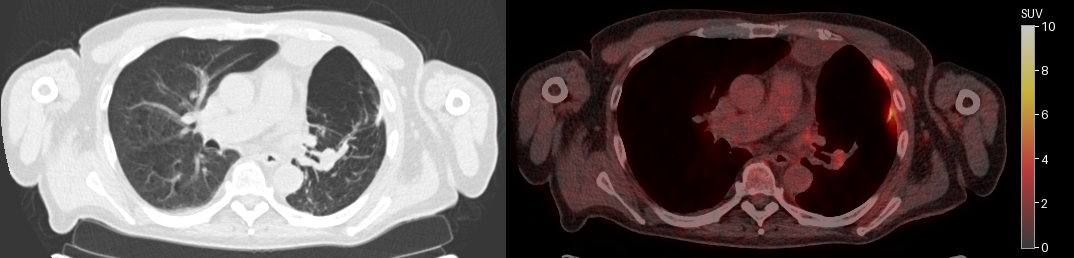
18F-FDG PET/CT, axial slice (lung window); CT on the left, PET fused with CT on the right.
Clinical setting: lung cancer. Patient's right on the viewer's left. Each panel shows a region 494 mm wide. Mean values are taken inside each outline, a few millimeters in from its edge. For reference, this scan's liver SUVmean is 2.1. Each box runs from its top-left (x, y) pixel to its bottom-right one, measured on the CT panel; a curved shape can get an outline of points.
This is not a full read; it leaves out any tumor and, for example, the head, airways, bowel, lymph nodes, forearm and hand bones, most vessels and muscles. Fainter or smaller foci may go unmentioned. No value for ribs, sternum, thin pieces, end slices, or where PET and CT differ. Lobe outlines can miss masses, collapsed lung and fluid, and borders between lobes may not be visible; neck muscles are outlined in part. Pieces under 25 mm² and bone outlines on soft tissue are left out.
Thoracic level.
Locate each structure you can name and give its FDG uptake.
On this slice:
- Left lower lobe: (286, 132) to (385, 215) and (292, 159) to (298, 165) and (326, 155) to (331, 161); SUVmean about 0.5, well below the liver
- Right lower lobe: (120, 145) to (239, 212); SUVmean about 0.5, well below the liver
- Left upper lobe: (306, 46) to (378, 151); SUVmean about 0.4, well below the liver
- Right upper lobe: (107, 37) to (277, 161); SUVmean about 0.4, well below the liver
- Aorta: (218, 74) to (253, 108) and (274, 163) to (302, 193); SUVmean about 1.7, below the liver
- Pulmonary artery: (204, 71) to (290, 141); SUVmean about 1.7, below the liver
- Left deep back muscles: (255, 216) to (294, 236); SUVmean about 0.8
- Right deep back muscles: (208, 214) to (245, 235); SUVmean about 0.7
- Left humerus: (446, 89) to (469, 114); SUVmean about 0.8
- Right humerus: (32, 77) to (57, 102); SUVmean about 0.8
- Left scapula: outline (385, 197) (390, 200) (387, 207) (366, 226) (349, 234) (347, 230) (363, 221)
- Right scapula: outline (91, 172) (97, 175) (103, 189) (133, 220) (132, 223) (105, 196) (88, 185) (87, 177)
- Sternum: (236, 24) to (268, 37)
- Vertebrae (parts of two levels): (231, 163) to (267, 195) and (232, 202) to (243, 208) and (255, 203) to (265, 208) and (231, 205) to (268, 224); SUVmean about 1.8
- Right ribs: (181, 28) to (193, 36) and (120, 49) to (142, 67) and (101, 86) to (111, 108) and (104, 137) to (116, 168) and outline (227, 190) (230, 199) (206, 221) (166, 225) (155, 221) (146, 212) (146, 208) (164, 216) (188, 217) (219, 202)
- Left ribs: (313, 31) to (331, 39) and (363, 60) to (382, 78) and (383, 92) to (394, 110) and (388, 131) to (397, 158) and outline (270, 190) (277, 203) (312, 217) (331, 216) (361, 197) (365, 199) (347, 219) (337, 224) (293, 224) (269, 203) (266, 196)
There is a focus of increased uptake in the chest, left of the midline, next to the left upper lobe and a left rib (peak SUV 4.8 in this picture), at (376, 102) to (388, 132). A focus of increased uptake lies in the chest, left of the midline, next to a left rib and the left upper lobe, at (371, 76) to (381, 83); peak SUV 3.3 in this picture.